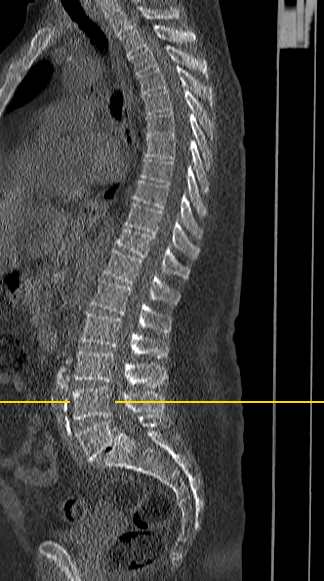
Sagittal CT along the spine; the yellow line, broken over the vertebra, marks the level of the next picture.
The line crosses the L4 vertebral body.
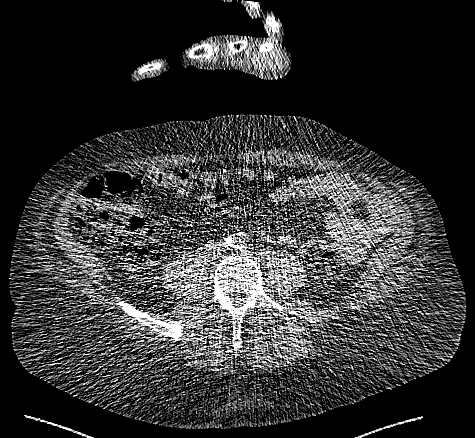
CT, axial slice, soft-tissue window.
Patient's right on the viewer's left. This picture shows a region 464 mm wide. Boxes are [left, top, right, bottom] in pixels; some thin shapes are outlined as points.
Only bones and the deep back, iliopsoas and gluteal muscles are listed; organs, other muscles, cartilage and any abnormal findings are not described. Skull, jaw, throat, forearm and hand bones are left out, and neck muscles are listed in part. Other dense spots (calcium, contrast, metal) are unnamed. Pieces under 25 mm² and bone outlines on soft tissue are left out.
The L4 vertebra is at outline 230,257 247,257 256,263 261,289 279,306 259,302 249,306 241,319 241,342 237,348 233,345 233,318 215,298 216,269. The right ilium is at outline 116,297 160,321 179,323 181,338 176,340 140,323 116,303. Left deep back muscles at [245, 312, 309, 368]. Right deep back muscles at [187, 310, 230, 368]. The right gluteus medius is at [116, 318, 162, 343]. Left psoas: [264, 252, 301, 296]. Right psoas: [165, 255, 210, 297].